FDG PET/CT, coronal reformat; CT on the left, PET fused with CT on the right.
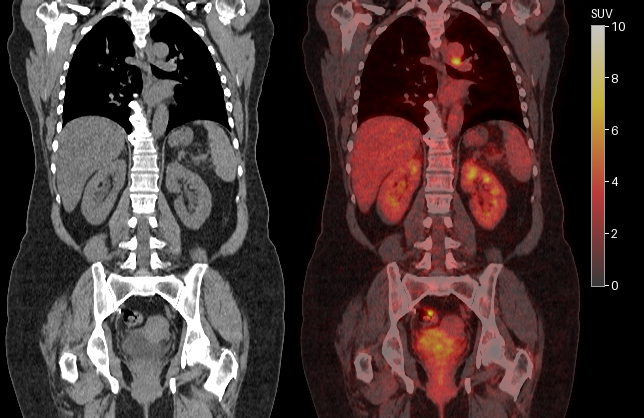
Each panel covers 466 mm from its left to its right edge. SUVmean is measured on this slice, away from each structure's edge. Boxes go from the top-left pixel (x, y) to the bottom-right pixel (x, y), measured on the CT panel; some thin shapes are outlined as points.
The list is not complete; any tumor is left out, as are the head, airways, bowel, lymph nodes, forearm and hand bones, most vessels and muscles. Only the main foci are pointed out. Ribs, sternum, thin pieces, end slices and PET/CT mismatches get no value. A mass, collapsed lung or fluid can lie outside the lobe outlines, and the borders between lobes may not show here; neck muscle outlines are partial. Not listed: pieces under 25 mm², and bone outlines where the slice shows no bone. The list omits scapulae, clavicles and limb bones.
The plane lies in the back part of the trunk.
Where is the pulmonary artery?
At (161, 62) to (174, 72).
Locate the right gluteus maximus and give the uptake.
At (42, 294) to (64, 357); mean SUV 0.7.
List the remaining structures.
Spleen: (194, 120) to (236, 181) and (193, 157) to (196, 160); mean SUV 2.3
Right pelvic bone: (87, 262) to (117, 393); mean SUV 1.3
Liver: (56, 116) to (125, 211); mean SUV 3.1
Left atrium: (152, 92) to (158, 96)
Upper lobe of the left lung: (151, 13) to (223, 104); mean SUV 0.8
Upper lobe of the right lung: (67, 17) to (133, 87); mean SUV 0.7
Vertebrae (parts of 14 levels): (117, 0) to (153, 16) and (130, 15) to (148, 31) and (133, 30) to (148, 42) and (139, 43) to (143, 46) and (128, 101) to (137, 106) and (130, 105) to (143, 119) and (128, 118) to (149, 138) and (128, 139) to (154, 153) and (131, 156) to (157, 170) and (130, 174) to (157, 190) and (130, 195) to (156, 211) and (128, 217) to (135, 226) and (149, 217) to (156, 226) and (119, 236) to (135, 248) and (150, 238) to (163, 248) and (118, 253) to (134, 269) and (151, 253) to (169, 267); mean SUV 2.2
Right gluteus medius: (59, 268) to (92, 350); mean SUV 0.8
Left gluteus medius: (203, 270) to (242, 348); mean SUV 0.8
Right ribs: (102, 2) to (117, 14) and (124, 15) to (129, 20) and (81, 26) to (90, 33) and (69, 45) to (74, 53) and (64, 62) to (67, 70) and (60, 77) to (64, 83) and (59, 92) to (63, 98) and (57, 105) to (62, 113) and (57, 122) to (60, 132) and (53, 141) to (56, 151) and (51, 163) to (54, 171) and (56, 195) to (59, 201)
Right gluteus minimus: (75, 337) to (85, 350)
Aorta: (152, 103) to (168, 136) and (153, 43) to (168, 57); mean SUV 2.7
Lower lobe of the right lung: (63, 67) to (141, 132); mean SUV 1.0
Portal or splenic vein: (198, 154) to (206, 158)
Lower lobe of the left lung: (166, 88) to (229, 132); mean SUV 0.5
Right adrenal: (124, 148) to (126, 151)
Stomach with its contents: (168, 126) to (192, 145); mean SUV 1.9
Left pelvic bone: (175, 262) to (209, 368) and (169, 379) to (174, 393); mean SUV 1.3
Right kidney: (81, 159) to (126, 224); mean SUV 3.5
Left ribs: outline (160, 2) (165, 2) (167, 6) (178, 9) (183, 15) (183, 18) (181, 18) (178, 14) (167, 10) (163, 6) (158, 6) (157, 4) (159, 4) and (149, 13) to (153, 20) and (193, 28) to (203, 36) and (208, 47) to (213, 53) and (216, 64) to (220, 70) and (221, 77) to (225, 83) and (224, 88) to (229, 96) and (226, 101) to (231, 111) and (228, 118) to (232, 126) and (234, 139) to (237, 147) and (238, 167) to (242, 173)
Sacrum: (107, 274) to (182, 308); mean SUV 1.6
Left psoas muscle: (158, 191) to (179, 250); mean SUV 1.1
Left kidney: (165, 161) to (211, 230); mean SUV 4.0
Left gluteus minimus: outline (204, 321) (209, 324) (213, 335) (217, 339) (218, 348) (213, 346) (212, 341) (210, 340) (210, 337) (208, 336) (205, 329)
Right psoas muscle: (111, 186) to (127, 239); mean SUV 1.1
Increased uptake in or close to the left kidney lies at (171, 167) to (181, 181), (186, 174) to (195, 183) and (196, 187) to (203, 194); brightest of these: SUV up to 6.8 here. Increased uptake in or close to the right kidney lies at (92, 195) to (102, 205), (105, 182) to (109, 185) and (115, 159) to (121, 173); brightest of these: SUV up to 5.9 here.
A focus of increased uptake lies in the chest, left of the midline, next to the aorta and the pulmonary artery, at (155, 56) to (165, 65); SUV up to 8.0 here.
There is also increased uptake at (123, 328) to (157, 359), (131, 309) to (138, 318), (142, 362) to (149, 365) and (144, 373) to (146, 378) (highest among them: SUV up to 7.3 here).